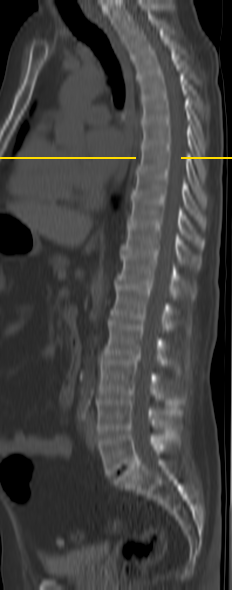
The yellow line on this side view shows where the following axial slice lies.
The slice is at T8.
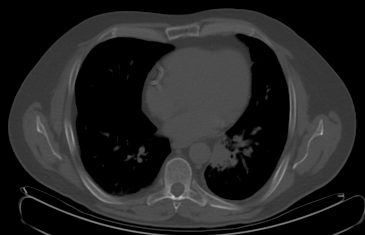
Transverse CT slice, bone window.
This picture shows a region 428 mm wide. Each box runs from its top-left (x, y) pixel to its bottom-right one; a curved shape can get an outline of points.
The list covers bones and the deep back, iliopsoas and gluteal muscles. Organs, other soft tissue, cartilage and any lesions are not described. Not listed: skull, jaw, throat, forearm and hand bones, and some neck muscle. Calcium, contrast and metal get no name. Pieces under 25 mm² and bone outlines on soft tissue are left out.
On this slice:
Part of T7: (173, 201) to (180, 208)
T8: (147, 158) to (204, 205)
Left rib 6: (289, 83) to (295, 132)
Left rib 7: outline (284, 159) (287, 160) (287, 164) (279, 182) (273, 191) (263, 199)
Left rib 8: outline (193, 180) (212, 197) (233, 204) (238, 208) (217, 207) (206, 202) (192, 187)
Right rib 6: (68, 62) to (78, 93)
Right rib 7: (65, 122) to (74, 154)
Right rib 8: outline (81, 177) (83, 179) (86, 177) (101, 192) (109, 197) (118, 199) (122, 203) (109, 203) (99, 199) (85, 185)
Sternum: (165, 23) to (199, 39)
Left scapula: (293, 121) to (323, 167)
Right scapula: (36, 117) to (60, 157)
Left paraspinal muscles: (181, 202) to (216, 217)
Right paraspinal muscles: (137, 200) to (172, 216)